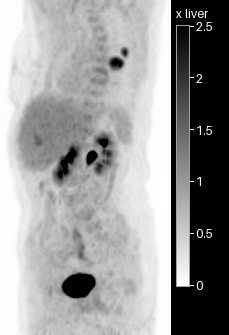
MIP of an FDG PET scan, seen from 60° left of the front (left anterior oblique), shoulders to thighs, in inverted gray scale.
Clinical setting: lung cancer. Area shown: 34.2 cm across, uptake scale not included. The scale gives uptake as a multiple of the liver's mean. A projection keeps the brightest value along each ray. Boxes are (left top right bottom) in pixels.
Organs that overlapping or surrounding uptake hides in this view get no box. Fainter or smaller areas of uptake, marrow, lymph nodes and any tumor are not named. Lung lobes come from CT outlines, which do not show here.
Organs that stand out:
Liver: (15 92 94 173); projected value about 1.1 x the liver's mean
Spleen: (105 104 131 148); projected value about 0.8 x the liver's mean
Left kidney: (84 127 119 180); peak above 2.5 times the liver's mean, the top of the scale
Right kidney: (49 139 85 193); peak above 2.5 times the liver's mean, the top of the scale
Urinary bladder: (59 272 97 300); peak above 2.5 times the liver's mean, the top of the scale
Focal uptake in the chest, left of the midline, at (109 57 124 70): peak above 2.5 times the liver's mean, the top of the scale. There is a focus of increased uptake in the chest, left of the midline (peak uptake 2.4 times the liver's mean), at (120 47 129 58).